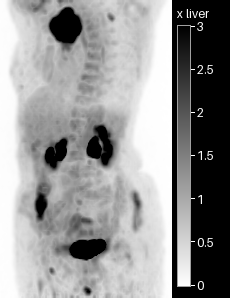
FDG PET maximum intensity projection (MIP), left anterior oblique view, rotated 45°, from the shoulders to the upper thighs; darker means more uptake.
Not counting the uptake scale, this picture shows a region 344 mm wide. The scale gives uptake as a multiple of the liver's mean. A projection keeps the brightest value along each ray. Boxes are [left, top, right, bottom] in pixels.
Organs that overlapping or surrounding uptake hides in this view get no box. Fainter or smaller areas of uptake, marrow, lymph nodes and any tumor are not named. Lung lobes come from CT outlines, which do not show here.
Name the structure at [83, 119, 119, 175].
Left kidney, peak above 3 times the liver's mean, the top of the scale.
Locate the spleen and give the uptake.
At [96, 108, 127, 148]; projected value about 1.0 x the liver's mean.
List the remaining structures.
Urinary bladder: [56, 237, 109, 260]; peak above 3 times the liver's mean, the top of the scale
Liver: [20, 92, 93, 165]; projected value about 1.3 x the liver's mean
Right kidney: [34, 137, 70, 190]; peak above 3 times the liver's mean, the top of the scale
Increased uptake in the chest, right of the midline covers [46, 7, 84, 53] (peak above 3 times the liver's mean, the top of the scale). A focus of increased uptake lies in the region below the hip bones, left of the midline, at [83, 287, 91, 295]; peak above 3 times the liver's mean, the top of the scale. A focus of increased uptake lies over the left gluteus medius, at [133, 194, 140, 208]; peak uptake 2.3 times the liver's mean. A focus of increased uptake lies in the right arm or shoulder, at [32, 0, 46, 13]; peak uptake 2.0 times the liver's mean. A focus of increased uptake lies in the chest, left of the midline, at [107, 12, 115, 20]; peak uptake 2.0 times the liver's mean. A focus of increased uptake lies in the lower neck, near the midline, at [56, 0, 63, 4]; peak uptake 1.9 times the liver's mean.
Further increased uptake at [33, 191, 48, 220] and [80, 217, 91, 223] (brightest of these: peak above 3 times the liver's mean, the top of the scale) lies outside the named organs, though on this projection it may overlap them. There is also increased uptake at [105, 239, 108, 243] on this projection (peak uptake 2.0 times the liver's mean).